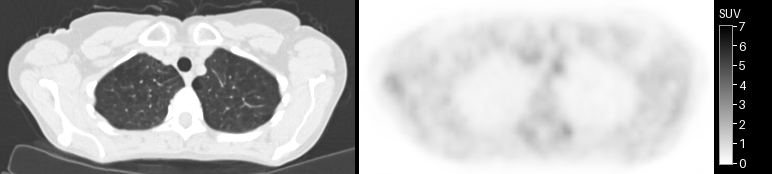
PET/CT with FDG, axial slice (lung window); CT on the left, PET in inverted gray scale on the right.
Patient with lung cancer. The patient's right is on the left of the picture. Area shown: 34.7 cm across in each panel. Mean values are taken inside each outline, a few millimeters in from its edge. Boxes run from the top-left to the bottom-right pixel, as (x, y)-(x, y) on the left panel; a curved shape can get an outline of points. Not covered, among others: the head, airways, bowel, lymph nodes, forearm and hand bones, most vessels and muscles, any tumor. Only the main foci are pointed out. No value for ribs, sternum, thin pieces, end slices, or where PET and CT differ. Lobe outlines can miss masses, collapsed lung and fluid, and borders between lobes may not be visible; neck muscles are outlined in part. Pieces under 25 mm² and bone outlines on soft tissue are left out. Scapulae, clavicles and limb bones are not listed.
The slice passes through the chest.
On this slice:
Upper lobe of the left lung: (191, 47)-(281, 133); mean SUV 0.4
Upper lobe of the right lung: (94, 54)-(184, 130); mean SUV 0.4
Left paraspinal muscles: (190, 134)-(215, 150); mean SUV 1.3
Right paraspinal muscles: (151, 132)-(181, 150); mean SUV 1.4
Vertebrae (parts of two levels): (174, 88)-(197, 105) and outline (184, 108) (197, 108) (197, 121) (205, 130) (195, 131) (186, 138) (174, 130) (154, 131) (172, 119) (175, 109)
Right ribs: (114, 51)-(135, 66) and (86, 83)-(95, 96) and (88, 104)-(95, 117) and (166, 108)-(171, 123) and (99, 123)-(116, 134)
Left ribs: (231, 47)-(258, 62) and (277, 75)-(286, 89) and (282, 95)-(287, 105) and (271, 112)-(282, 125) and (217, 134)-(258, 140)